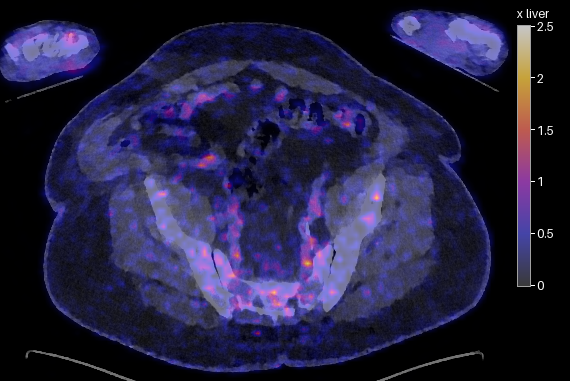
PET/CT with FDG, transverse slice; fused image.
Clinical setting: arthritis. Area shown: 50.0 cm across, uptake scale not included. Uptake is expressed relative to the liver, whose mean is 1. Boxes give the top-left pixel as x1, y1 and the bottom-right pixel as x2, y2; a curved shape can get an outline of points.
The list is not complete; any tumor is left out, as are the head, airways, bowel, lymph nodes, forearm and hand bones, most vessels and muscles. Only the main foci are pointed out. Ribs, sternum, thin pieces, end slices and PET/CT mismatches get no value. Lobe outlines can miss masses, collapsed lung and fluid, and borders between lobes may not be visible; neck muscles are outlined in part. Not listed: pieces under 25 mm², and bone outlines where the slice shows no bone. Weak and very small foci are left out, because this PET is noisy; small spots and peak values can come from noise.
The slice passes through the pelvis.
On this slice:
Left iliac artery: x1=312 y1=174 x2=323 y2=195
Right iliac artery: x1=217 y1=211 x2=224 y2=224
Left iliac vein: x1=308 y1=196 x2=320 y2=221
Right iliac vein: x1=226 y1=210 x2=239 y2=224
Right paraspinal muscles: x1=244 y1=313 x2=262 y2=320
Left gluteus maximus: x1=338 y1=262 x2=428 y2=316; about 0.3 x liver
Right gluteus maximus: x1=134 y1=282 x2=211 y2=326; about 0.2 x liver
Left gluteus medius: x1=358 y1=176 x2=428 y2=275; about 0.2 x liver
Right gluteus medius: x1=111 y1=194 x2=194 y2=289; about 0.3 x liver
Left gluteus minimus: x1=372 y1=177 x2=407 y2=236; about 0.3 x liver
Right gluteus minimus: outline 135,188 143,191 157,226 179,252 167,249 147,233 132,199 131,191; about 0.2 x liver
Left iliopsoas muscle: x1=324 y1=159 x2=380 y2=232; about 0.2 x liver
Right iliopsoas muscle: x1=157 y1=174 x2=213 y2=238; about 0.2 x liver
Left iliac bone: outline 381,175 384,188 380,218 361,239 354,269 340,297 325,309 325,293 335,257 335,238 350,226 371,184; about 0.4 x liver
Right iliac bone: outline 147,178 154,181 178,225 211,249 215,272 228,298 229,315 222,315 204,297 186,253 159,229 147,192; about 0.5 x liver
Sacrum: x1=215 y1=249 x2=331 y2=318; about 0.7 x liver